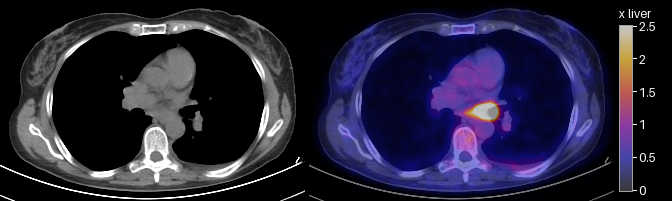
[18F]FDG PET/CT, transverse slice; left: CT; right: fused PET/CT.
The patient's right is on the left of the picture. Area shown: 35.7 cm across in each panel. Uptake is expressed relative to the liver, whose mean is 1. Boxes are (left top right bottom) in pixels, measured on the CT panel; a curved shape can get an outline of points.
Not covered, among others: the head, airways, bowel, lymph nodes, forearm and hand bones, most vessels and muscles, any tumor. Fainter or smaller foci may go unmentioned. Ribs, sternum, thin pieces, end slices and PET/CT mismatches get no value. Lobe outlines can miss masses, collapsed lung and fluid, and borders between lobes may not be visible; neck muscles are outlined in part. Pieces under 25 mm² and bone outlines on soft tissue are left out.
Chest.
Outlined structures:
- Left lower lobe: (172 112 261 164); mean uptake 0.3 times the liver's
- Right lower lobe: (61 111 151 170); mean uptake 0.3 times the liver's
- Right middle lobe: (84 74 122 98)
- Left upper lobe: (171 30 262 115); mean uptake 0.2 times the liver's
- Right upper lobe: (52 31 174 135); mean uptake 0.2 times the liver's
- Aorta: (144 67 168 86) and (166 120 184 138); mean uptake 0.8 times the liver's
- Main pulmonary artery: (168 51 194 85); mean uptake 0.7 times the liver's
- Pulmonary artery: (125 94 153 108) and (195 118 202 128); mean uptake 0.7 times the liver's
- Left deep back muscles: (161 170 191 183); mean uptake 0.4 times the liver's
- Right deep back muscles: (122 169 152 183); mean uptake 0.4 times the liver's
- Left scapula: (268 120 282 135)
- Right scapula: (29 125 62 158)
- Sternum: (139 24 167 34)
- Vertebrae (parts of two levels): (130 127 180 171) and (155 173 158 181); mean uptake 1.1 times the liver's
- Right ribs: (65 41 84 57) and (47 93 51 115) and (55 138 72 163) and (92 170 115 176)
- Left ribs: (206 27 225 37) and (253 59 264 79) and (258 106 268 138) and outline 238,161 241,161 239,165 226,175 206,175 208,172 221,170
There is a focus of increased uptake in the chest, left of the midline, next to the aorta (peak over 2.5 x liver, where the scale ends), at (156 101 190 120).